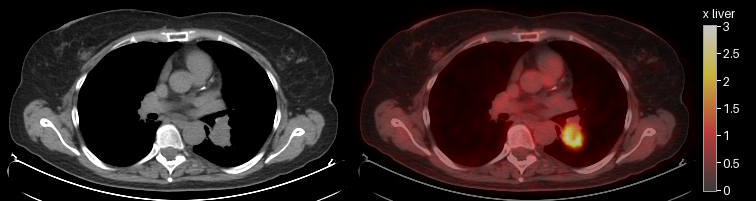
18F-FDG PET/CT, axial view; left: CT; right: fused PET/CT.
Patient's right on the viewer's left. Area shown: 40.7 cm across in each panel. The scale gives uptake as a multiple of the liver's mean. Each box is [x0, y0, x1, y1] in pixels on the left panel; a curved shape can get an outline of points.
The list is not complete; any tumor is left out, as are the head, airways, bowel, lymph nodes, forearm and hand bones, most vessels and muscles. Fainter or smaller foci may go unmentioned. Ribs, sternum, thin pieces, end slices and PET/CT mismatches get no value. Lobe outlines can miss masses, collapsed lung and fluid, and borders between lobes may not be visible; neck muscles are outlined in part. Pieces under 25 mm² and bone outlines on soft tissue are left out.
Chest.
Anatomy and uptake:
Left lower lobe: [193, 130, 266, 166]; mean uptake 0.3 times the liver's
Right lower lobe: [79, 112, 153, 166]; mean uptake 0.3 times the liver's
Right middle lobe: [89, 76, 152, 111]
Left upper lobe: [199, 41, 275, 135]; mean uptake 0.2 times the liver's
Right upper lobe: [78, 42, 178, 117]; mean uptake 0.2 times the liver's
Right atrium: [161, 66, 168, 76]
Aorta: [183, 122, 205, 145] and [169, 71, 192, 93]; mean uptake 0.7 times the liver's
Main pulmonary artery: [186, 54, 209, 85]
Pulmonary artery: [144, 102, 171, 112] and [218, 120, 227, 131]
Left deep back muscles: [175, 164, 201, 177]; mean uptake 0.4 times the liver's
Right deep back muscles: [140, 163, 166, 179]; mean uptake 0.5 times the liver's
Left scapula: [266, 128, 303, 161]
Right scapula: [41, 119, 78, 153]
Sternum: [166, 31, 188, 41]
Vertebrae (parts of two levels): [157, 126, 182, 149] and [158, 155, 164, 159] and [157, 157, 184, 172]
Right ribs: [113, 38, 134, 49] and [76, 74, 85, 89] and [72, 108, 78, 127] and [136, 144, 158, 165] and [82, 147, 110, 169]
Left ribs: [220, 36, 238, 46] and [267, 72, 277, 90] and [273, 110, 279, 130] and outline 262,152 261,157 248,168 235,173 225,171 247,163
A focus of increased uptake lies in the chest, left of the midline, next to the left lower lobe and the pulmonary artery, at [211, 126, 232, 148]; peak above 3 times the liver's mean, the top of the scale.